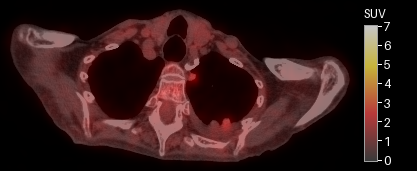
PET/CT with FDG, transverse slice; fused image.
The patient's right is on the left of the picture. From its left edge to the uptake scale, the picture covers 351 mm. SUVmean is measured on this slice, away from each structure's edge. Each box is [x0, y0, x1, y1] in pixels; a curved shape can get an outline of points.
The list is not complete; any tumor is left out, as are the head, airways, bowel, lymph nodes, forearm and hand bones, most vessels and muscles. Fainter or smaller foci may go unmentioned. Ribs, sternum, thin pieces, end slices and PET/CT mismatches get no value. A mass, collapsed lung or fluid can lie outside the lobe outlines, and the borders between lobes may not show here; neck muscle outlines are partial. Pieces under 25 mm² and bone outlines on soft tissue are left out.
Lower neck and top of the chest.
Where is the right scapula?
At [81, 100, 88, 127].
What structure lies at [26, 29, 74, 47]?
Right clavicle.
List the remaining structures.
Left ribs: [229, 59, 242, 67] and [255, 80, 262, 87] and [258, 96, 263, 105] and [184, 101, 189, 113] and [243, 117, 253, 130] and [193, 136, 228, 148]
Vertebrae (parts of four levels): [161, 65, 183, 78] and [157, 79, 185, 102] and outline 158,102 162,104 157,111 157,119 164,128 177,121 175,105 179,103 182,106 179,120 182,125 165,139 162,155 160,140 149,122 and [132, 128, 140, 133] and [183, 137, 193, 145]; SUVmean 2.1
Left thyroid lobe: [187, 18, 195, 43]
Left deep back muscles: [168, 136, 185, 152]
Left upper lobe: [187, 53, 257, 123]; SUVmean 0.5
Right thyroid lobe: [152, 20, 169, 42]
Right ribs: [106, 43, 117, 48] and [83, 56, 93, 62] and [80, 71, 86, 81] and [81, 91, 93, 102] and [147, 96, 156, 105] and [103, 120, 130, 128]
Left clavicle: [265, 58, 318, 81]
Left scapula: outline 327,62 333,62 339,68 343,85 324,110 297,125 320,94 319,72 and [237, 131, 248, 149]; SUVmean 0.8
Right deep back muscles: [135, 128, 156, 150]; SUVmean 0.9
Right upper lobe: [87, 42, 162, 118]; SUVmean 0.4